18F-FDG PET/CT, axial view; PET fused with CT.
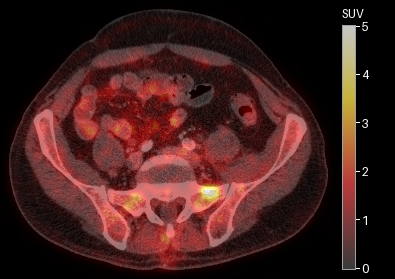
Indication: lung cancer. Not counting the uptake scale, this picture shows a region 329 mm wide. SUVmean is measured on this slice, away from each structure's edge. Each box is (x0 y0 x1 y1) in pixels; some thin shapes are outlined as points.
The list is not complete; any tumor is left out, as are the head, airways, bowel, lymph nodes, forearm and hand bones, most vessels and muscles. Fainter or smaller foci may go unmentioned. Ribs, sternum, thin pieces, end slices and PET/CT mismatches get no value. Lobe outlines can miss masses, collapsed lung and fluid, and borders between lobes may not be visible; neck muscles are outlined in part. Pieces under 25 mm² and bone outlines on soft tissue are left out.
Pelvic level.
Left iliac artery: (181 138 194 150). The right iliac artery is at (141 140 151 150). Left iliac vein at (161 146 200 165). Right iliac vein: (127 151 142 168). The left deep back muscles are at (177 219 205 250), SUVmean 1.2. The right deep back muscles are at (131 220 165 251), SUVmean 1.3. Left gluteus maximus: (238 222 253 231). Right gluteus maximus: (83 226 97 236). The left gluteus medius is at outline 304,142 308,146 307,161 293,188 253,218 238,221 237,214 244,200 287,165, SUVmean 0.7. Right gluteus medius outline 29,146 42,155 64,182 93,205 99,215 99,224 89,224 44,191 27,157: SUVmean 0.8. Left iliacus outline 280,125 282,141 276,159 253,176 239,181 229,179 226,172 244,157 259,151: SUVmean 1.0. Left psoas, (203 129 239 161), SUVmean 0.8. Right psoas (94 134 123 170): SUVmean 0.8. Right iliacus, outline 58,132 71,154 93,168 102,182 95,184 86,181 70,170 58,150, SUVmean 0.7. Left ilium outline 289,114 297,115 305,123 305,133 299,145 277,170 240,198 231,217 233,230 222,242 211,245 207,234 209,217 223,204 232,183 253,182 272,167 280,153: SUVmean 1.5. Right ilium, outline 44,109 53,115 57,154 66,170 81,183 103,186 106,201 125,220 128,226 125,247 118,248 107,241 103,234 103,220 91,198 55,168 41,151 34,118, SUVmean 1.5. Sacrum, (107 180 226 234), SUVmean 1.8 outside the focus. Vertebra: (140 155 188 170).
Focal uptake in the sacrum, at (203 188 215 196): peak above SUV 5, the top of the scale.